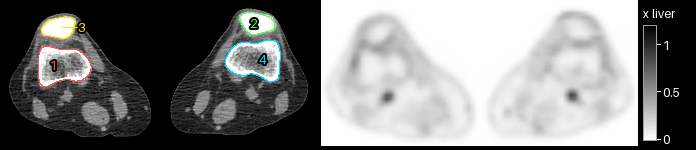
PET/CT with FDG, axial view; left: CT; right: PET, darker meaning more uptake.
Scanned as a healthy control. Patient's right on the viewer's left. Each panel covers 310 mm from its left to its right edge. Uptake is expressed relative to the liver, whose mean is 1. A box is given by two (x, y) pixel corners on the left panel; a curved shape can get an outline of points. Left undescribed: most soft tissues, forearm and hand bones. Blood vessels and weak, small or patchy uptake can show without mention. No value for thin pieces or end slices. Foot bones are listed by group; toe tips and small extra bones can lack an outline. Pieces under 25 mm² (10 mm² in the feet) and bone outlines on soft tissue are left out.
At or near the knees.
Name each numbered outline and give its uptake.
1: right femur, mean uptake 0.1 times the liver's
2: left patella, mean uptake 0.2 times the liver's
3: right patella, mean uptake 0.2 times the liver's
4: left femur, mean uptake 0.1 times the liver's